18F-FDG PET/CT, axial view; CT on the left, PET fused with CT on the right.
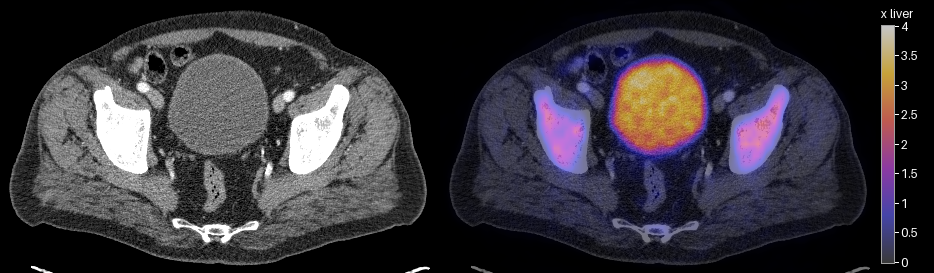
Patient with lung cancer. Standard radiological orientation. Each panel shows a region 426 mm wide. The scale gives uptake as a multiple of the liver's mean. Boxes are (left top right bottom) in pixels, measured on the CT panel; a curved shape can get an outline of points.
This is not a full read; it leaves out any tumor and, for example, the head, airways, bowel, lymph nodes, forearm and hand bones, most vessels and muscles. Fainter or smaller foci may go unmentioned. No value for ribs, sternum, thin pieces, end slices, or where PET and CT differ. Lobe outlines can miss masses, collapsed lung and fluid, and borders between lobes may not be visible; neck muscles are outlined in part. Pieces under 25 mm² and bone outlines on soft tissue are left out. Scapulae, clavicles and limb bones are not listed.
The slice passes through the pelvis.
On this slice:
Left iliac artery: (284 90 294 100)
Right iliac artery: (136 83 148 91)
Left iliac vein: (273 95 285 111)
Right iliac vein: (147 89 163 108)
Left gluteus maximus: (258 173 395 242); about 0.1 x liver
Right gluteus maximus: outline 46,161 73,178 125,193 148,204 172,227 174,239 161,242 123,223 46,202 36,188 39,169; about 0.2 x liver
Left gluteus medius: (321 93 394 183); about 0.2 x liver
Right gluteus medius: (41 96 89 174); about 0.2 x liver
Left gluteus minimus: outline 361,89 368,93 368,99 363,107 359,131 340,159 327,168 346,131 353,95; about 0.2 x liver
Right gluteus minimus: outline 75,89 80,89 85,95 86,122 111,166 99,162 70,128 67,107; about 0.2 x liver
Left iliopsoas muscle: outline 340,70 351,70 352,79 348,83 336,85 325,103 317,108 292,112 290,106 296,98 319,87; about 0.2 x liver
Right iliopsoas muscle: (87 72 145 109); about 0.3 x liver
Left pelvic bone: (289 86 348 174); about 1.5 x liver
Right pelvic bone: (95 89 149 172); about 1.3 x liver
Sacrum: outline 175,218 198,227 222,224 237,229 250,221 257,221 257,226 241,229 223,242 222,234 209,234 209,240 204,240 200,232 189,226 175,226
There is also increased uptake at (174 61 263 149) (up to 3.7 x liver).